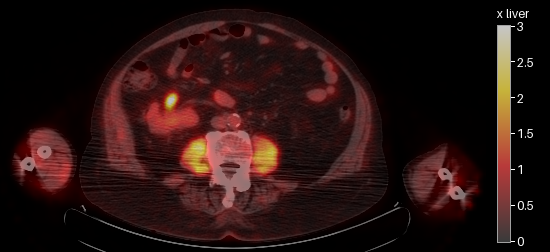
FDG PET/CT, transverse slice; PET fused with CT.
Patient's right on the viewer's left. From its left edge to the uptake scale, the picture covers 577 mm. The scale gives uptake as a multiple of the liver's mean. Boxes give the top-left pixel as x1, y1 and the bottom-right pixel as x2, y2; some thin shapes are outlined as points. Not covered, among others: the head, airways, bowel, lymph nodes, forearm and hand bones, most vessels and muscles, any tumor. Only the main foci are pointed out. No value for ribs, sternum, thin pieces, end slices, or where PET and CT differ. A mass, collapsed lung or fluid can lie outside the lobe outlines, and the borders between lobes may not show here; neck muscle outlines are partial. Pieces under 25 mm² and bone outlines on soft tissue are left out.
Abdominal level.
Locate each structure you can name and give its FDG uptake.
The right kidney is at x1=147 y1=103 x2=198 y2=133, mean uptake 1.1 times the liver's. The aorta is at x1=226 y1=113 x2=240 y2=126. The inferior vena cava is at x1=211 y1=116 x2=225 y2=128. Left deep back muscles x1=236 y1=185 x2=276 y2=214: mean uptake 0.3 times the liver's. Right deep back muscles, x1=181 y1=187 x2=221 y2=213, mean uptake 0.4 times the liver's. Left psoas, x1=253 y1=137 x2=275 y2=173, mean uptake 1.7 times the liver's away from the focus. Right psoas: x1=183 y1=139 x2=204 y2=171. Vertebrae (parts of two levels), x1=207 y1=132 x2=251 y2=189 and x1=217 y1=173 x2=226 y2=184 and x1=231 y1=173 x2=243 y2=190 and x1=223 y1=187 x2=233 y2=206, mean uptake 0.7 times the liver's.
Increased uptake in or close to the right kidney lies at x1=166 y1=95 x2=175 y2=107; peak above 3 times the liver's mean, the top of the scale.
There is a focus of increased uptake in the right psoas (peak uptake 2.5 times the liver's mean), at x1=192 y1=143 x2=204 y2=155. There is a focus of increased uptake in the left psoas (peak uptake 2.3 times the liver's mean), at x1=266 y1=148 x2=273 y2=157. A focus of increased uptake lies in the right psoas, at x1=196 y1=164 x2=201 y2=170; peak uptake 2.2 times the liver's mean.